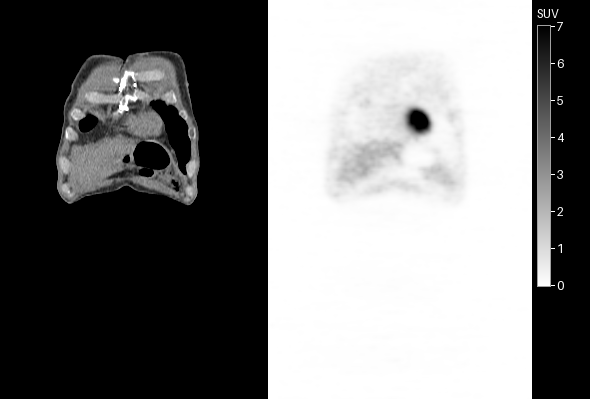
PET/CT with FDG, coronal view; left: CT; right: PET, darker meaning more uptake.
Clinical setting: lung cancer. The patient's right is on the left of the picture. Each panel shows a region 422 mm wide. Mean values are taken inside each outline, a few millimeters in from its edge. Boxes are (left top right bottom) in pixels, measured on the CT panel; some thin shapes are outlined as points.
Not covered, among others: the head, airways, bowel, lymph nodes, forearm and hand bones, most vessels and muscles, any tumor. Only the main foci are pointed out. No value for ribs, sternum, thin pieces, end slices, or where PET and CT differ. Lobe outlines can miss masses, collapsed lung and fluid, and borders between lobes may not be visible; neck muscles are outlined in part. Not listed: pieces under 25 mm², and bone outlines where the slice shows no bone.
The plane lies in the front part of the trunk.
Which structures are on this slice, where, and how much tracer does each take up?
[{"structure": "liver", "location": "(70 140 136 184)", "uptake": "mean SUV 1.7"}, {"structure": "middle lobe of the right lung", "location": "(79 118 95 130)"}, {"structure": "upper lobe of the left lung", "location": "(151 101 189 171)", "uptake": "mean SUV 0.3"}, {"structure": "stomach with its contents", "location": "(120 140 168 169)", "uptake": "mean SUV 0.3"}, {"structure": "heart muscle", "location": "(144 112 162 134)", "uptake": "peak above the display maximum of SUV 7"}, {"structure": "left ventricle", "location": "(152 124 156 128)"}, {"structure": "right ventricle", "location": "(126 112 148 136)", "uptake": "mean SUV 3.0"}, {"structure": "sternum", "location": "(119 71 136 111)"}, {"structure": "right rib", "location": "(65 129 67 138)"}]